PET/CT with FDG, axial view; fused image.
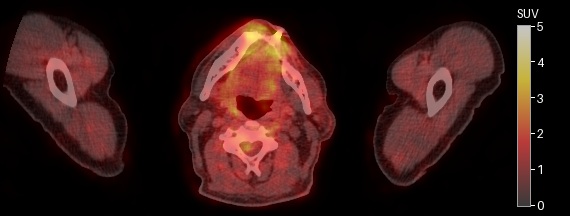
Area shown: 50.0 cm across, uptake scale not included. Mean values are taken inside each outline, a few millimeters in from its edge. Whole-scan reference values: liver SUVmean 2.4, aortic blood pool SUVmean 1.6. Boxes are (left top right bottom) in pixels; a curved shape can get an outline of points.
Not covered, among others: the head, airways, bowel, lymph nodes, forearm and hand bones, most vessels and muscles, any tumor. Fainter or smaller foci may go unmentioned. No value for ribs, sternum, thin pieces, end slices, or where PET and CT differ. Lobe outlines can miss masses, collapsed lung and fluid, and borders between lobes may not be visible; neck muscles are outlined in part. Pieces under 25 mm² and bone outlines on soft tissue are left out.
Level of the upper cervical spine.
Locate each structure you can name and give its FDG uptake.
The left humerus is at (426 67 451 116), mean SUV 0.6. Right humerus, (46 57 76 107), mean SUV 0.8. Cervical vertebrae (parts of two levels), (246 120 257 125) and (220 126 277 175), mean SUV 1.8.
A focus of increased uptake lies at the level of the upper neck, over 4 cm in front of the spine, near the midline, at (247 30 257 39); SUV up to 3.6 here. A focus of increased uptake lies at the level of the upper neck, over 4 cm in front of the spine, at (268 49 278 57); SUV up to 3.5 here.